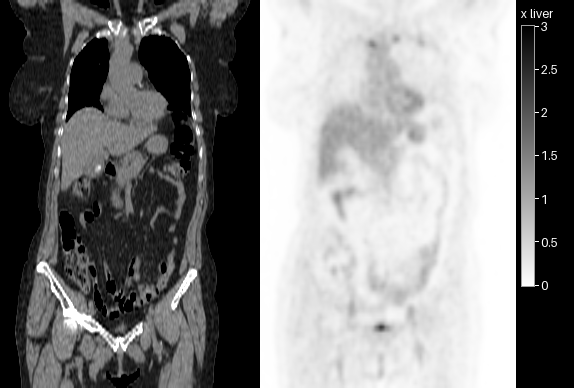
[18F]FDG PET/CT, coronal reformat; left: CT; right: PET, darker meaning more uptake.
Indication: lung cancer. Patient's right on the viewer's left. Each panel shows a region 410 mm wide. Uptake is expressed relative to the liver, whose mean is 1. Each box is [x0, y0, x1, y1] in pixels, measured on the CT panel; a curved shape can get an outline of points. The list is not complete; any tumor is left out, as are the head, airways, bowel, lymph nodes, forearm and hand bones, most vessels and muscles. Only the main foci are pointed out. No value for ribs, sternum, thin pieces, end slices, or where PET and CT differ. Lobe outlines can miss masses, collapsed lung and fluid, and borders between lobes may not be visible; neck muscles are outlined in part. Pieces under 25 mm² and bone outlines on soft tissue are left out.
The plane lies in the front part of the trunk.
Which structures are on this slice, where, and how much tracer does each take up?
Structures:
- Urinary bladder: [116, 325, 125, 331]
- Gallbladder: [85, 156, 96, 174]
- Liver: [61, 106, 152, 190]; here 0.9 times the whole liver's mean
- Right middle lobe: [67, 78, 104, 118]; mean uptake 0.4 times the liver's
- Left upper lobe: [139, 34, 191, 115]; mean uptake 0.3 times the liver's
- Right upper lobe: [69, 38, 108, 83]; mean uptake 0.3 times the liver's
- Pancreas: outline 146,156 145,162 143,163 142,168 139,169 138,174 135,174 134,177 129,177 128,180 125,181 123,187 118,188 120,197 119,202 112,202 112,200 110,199 110,194 112,193 113,188 118,187 118,185 116,184 116,169 118,169 119,166 129,166 130,163 134,162 134,160 145,160; mean uptake 0.7 times the liver's
- Stomach: [146, 135, 168, 155] and [123, 150, 141, 165]; mean uptake 0.5 times the liver's
- Myocardium: outline 141,88 150,88 151,91 158,91 159,94 162,94 166,103 161,118 158,121 153,121 152,124 136,124 135,121 132,121 127,109 127,103 129,103 131,109 140,119 153,119 157,115 160,109 159,100 153,93 137,93
- Right atrium: [99, 81, 124, 118]; mean uptake 0.7 times the liver's
- Left ventricle: [128, 91, 159, 118]; mean uptake 0.9 times the liver's
- Right ventricle: [122, 103, 128, 118]
- Aorta: [109, 41, 134, 96]; mean uptake 0.8 times the liver's
- Left external iliac or femoral artery: [149, 307, 153, 315]
- Right external iliac artery: [89, 300, 92, 309]
- Left external iliac or femoral vein: [146, 313, 154, 337]
- Right external iliac or femoral vein: [89, 307, 93, 315]
- Pulmonary artery: [129, 66, 142, 83]; mean uptake 0.8 times the liver's
- Left gluteus medius: [195, 300, 197, 306]
- Right gluteus medius: [27, 282, 44, 328]; mean uptake 0.3 times the liver's
- Left gluteus minimus: [184, 282, 194, 312]
- Right gluteus minimus: [41, 275, 54, 324]; mean uptake 0.3 times the liver's
- Left iliopsoas: [154, 278, 183, 343]; mean uptake 0.4 times the liver's
- Right iliopsoas: outline 58,278 72,291 82,294 85,300 85,312 78,312 75,309 72,300 60,287 and [56, 335, 74, 359]; mean uptake 0.4 times the liver's
- Left ilium: outline 189,269 195,269 196,274 192,278 192,281 189,282 186,290 180,294 176,306 172,309 173,297 176,296 184,284
- Left pubic bone: outline 138,325 142,325 142,331 140,331 139,334 135,334 134,337 128,341 126,349 122,349 120,338 125,338 126,335 130,335 132,329 137,329
- Right ilium, acetabulum and pubic bone: outline 39,263 47,263 49,271 52,272 55,281 58,282 70,300 74,310 77,310 81,316 90,316 91,319 101,325 101,328 108,335 111,335 112,338 117,338 117,349 113,349 98,331 80,328 74,318 70,318 69,315 63,315 61,300 52,290 50,278 47,274 43,274 42,271 37,271; mean uptake 0.4 times the liver's
- Left clavicle: [139, 19, 156, 33]; mean uptake 0.3 times the liver's
- Right clavicle: [108, 22, 120, 37]; mean uptake 0.4 times the liver's
- Right femur: [63, 319, 77, 331]
- Sternum: [121, 31, 125, 33]
- Right ribs: [81, 44, 86, 49] and [70, 59, 73, 65] and [67, 78, 68, 83] and [65, 97, 67, 102] and [62, 113, 66, 118] and [59, 128, 62, 134] and [58, 147, 59, 155]
- Left ribs: [157, 28, 163, 33] and [176, 41, 181, 46] and [187, 56, 190, 62] and [191, 75, 192, 80] and [191, 94, 192, 99] and [192, 113, 195, 118] and [196, 128, 199, 134] and [200, 147, 202, 159]